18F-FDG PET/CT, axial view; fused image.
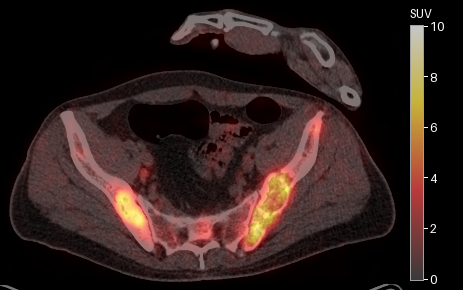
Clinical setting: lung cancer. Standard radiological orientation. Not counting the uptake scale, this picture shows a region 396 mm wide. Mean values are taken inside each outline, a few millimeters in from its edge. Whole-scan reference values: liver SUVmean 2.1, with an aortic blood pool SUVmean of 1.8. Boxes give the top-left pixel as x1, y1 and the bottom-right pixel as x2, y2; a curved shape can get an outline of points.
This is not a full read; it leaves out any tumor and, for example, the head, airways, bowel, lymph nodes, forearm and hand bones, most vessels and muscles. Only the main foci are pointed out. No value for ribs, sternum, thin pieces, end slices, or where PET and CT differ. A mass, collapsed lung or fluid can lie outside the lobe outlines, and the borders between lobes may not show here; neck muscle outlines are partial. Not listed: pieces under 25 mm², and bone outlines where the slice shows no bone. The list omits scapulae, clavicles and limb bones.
Pelvis.
On this slice:
- Left iliac artery: x1=248 y1=146 x2=253 y2=151
- Right iliac artery: x1=137 y1=142 x2=144 y2=148
- Left iliac vein: x1=242 y1=154 x2=253 y2=171
- Right iliac vein: x1=140 y1=149 x2=152 y2=165
- Left paraspinal muscles: x1=208 y1=249 x2=232 y2=267; mean SUV 0.6
- Right paraspinal muscles: x1=167 y1=251 x2=196 y2=268; mean SUV 0.7
- Left gluteus maximus: outline 341,205 355,205 355,213 346,221 311,231 264,258 253,258 288,226 314,212; mean SUV 0.5
- Right gluteus maximus: outline 48,209 67,209 86,215 141,246 158,265 153,267 136,261 109,245 57,224 48,216; mean SUV 0.6
- Left gluteus medius: outline 341,129 349,134 355,148 364,177 363,194 358,199 331,202 288,218 305,192 333,167; mean SUV 0.8
- Right gluteus medius: outline 43,140 49,143 53,161 62,176 74,188 115,212 121,220 119,224 108,224 81,208 43,205 33,198 31,165 36,146; mean SUV 0.7
- Left gluteus minimus: outline 327,122 340,128 332,159 320,178 303,193 293,196 294,186 316,162 319,135 322,125; mean SUV 1.1
- Right gluteus minimus: outline 57,126 64,134 69,158 102,192 106,201 100,201 74,184 60,167 51,147 51,134; mean SUV 0.7
- Left iliopsoas muscle: x1=253 y1=106 x2=312 y2=170; mean SUV 0.8
- Right iliopsoas muscle: x1=82 y1=119 x2=138 y2=179; mean SUV 0.8
- Left pelvic bone: outline 321,111 313,164 287,192 286,205 267,219 258,244 245,250 251,217 265,179 293,158 305,125; mean SUV 1.8 outside the focus
- Right pelvic bone: outline 65,111 72,112 86,137 93,159 132,189 138,199 136,204 149,226 150,250 134,238 107,194 74,164 67,128 60,116; mean SUV 1.5 away from the focus
- Sacrum: outline 251,194 256,194 256,201 247,222 246,235 238,240 233,251 225,247 227,223 214,222 210,236 218,247 203,252 201,265 199,256 192,250 179,248 167,253 163,244 154,241 150,222 139,202 141,197 160,214 198,219 229,211; mean SUV 2.0
There is a focus of increased uptake in the right pelvic bone (SUV up to 8.1 here), at x1=115 y1=189 x2=146 y2=231. An area of increased uptake lies in the left pelvic bone, covering x1=244 y1=170 x2=292 y2=245; SUV up to 7.8 here.